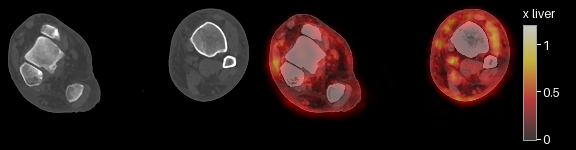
PET/CT with FDG, transverse slice (bone window); CT on the left, PET fused with CT on the right.
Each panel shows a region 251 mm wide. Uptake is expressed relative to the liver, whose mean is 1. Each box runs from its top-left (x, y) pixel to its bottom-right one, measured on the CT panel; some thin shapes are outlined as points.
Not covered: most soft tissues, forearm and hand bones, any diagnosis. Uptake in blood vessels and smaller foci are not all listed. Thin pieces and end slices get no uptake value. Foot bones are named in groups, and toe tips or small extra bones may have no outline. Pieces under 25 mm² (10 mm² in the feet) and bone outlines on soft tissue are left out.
Ankle or foot level.
Structures:
Left fibula: (223, 53) to (236, 68)
Right fibula: (20, 60) to (44, 86); about 0.1 x liver
Left tibia: (189, 21) to (228, 57); about 0.1 x liver
Right tibia: (39, 23) to (61, 42)
Right tarsal bones: (22, 33) to (62, 71) and (66, 83) to (84, 102); about 0.1 x liver